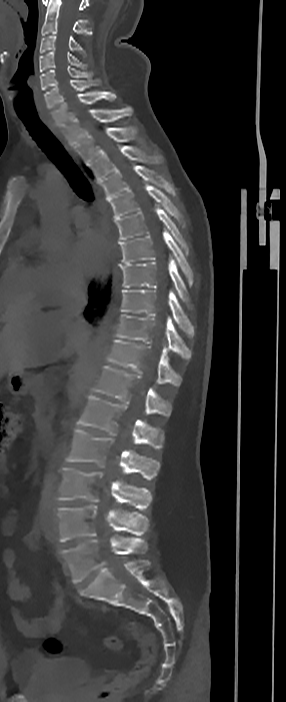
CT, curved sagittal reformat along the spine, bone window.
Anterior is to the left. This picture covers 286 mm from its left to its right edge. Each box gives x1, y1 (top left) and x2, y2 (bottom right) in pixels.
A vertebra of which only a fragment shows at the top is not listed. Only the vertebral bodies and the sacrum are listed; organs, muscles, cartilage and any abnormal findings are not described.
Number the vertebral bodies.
C2 at x1=41 y1=0 x2=60 y2=33 (only partly shown). The C3 vertebra is at x1=41 y1=34 x2=54 y2=47. C4 at x1=39 y1=52 x2=54 y2=65. The C5 vertebra is at x1=40 y1=69 x2=55 y2=83. C6 at x1=44 y1=87 x2=60 y2=105. C7 at x1=53 y1=104 x2=71 y2=121. T1: x1=63 y1=118 x2=84 y2=141. The T2 vertebra is at x1=77 y1=136 x2=99 y2=159. T3: x1=92 y1=154 x2=113 y2=175. T4: x1=103 y1=172 x2=124 y2=195. T5 at x1=111 y1=190 x2=137 y2=213. T6: x1=116 y1=212 x2=144 y2=237. T7 at x1=122 y1=235 x2=154 y2=261. T8: x1=123 y1=262 x2=155 y2=285. T9: x1=122 y1=288 x2=155 y2=313. The T10 vertebra is at x1=118 y1=314 x2=154 y2=340. The T11 vertebra is at x1=111 y1=340 x2=147 y2=368. T12: x1=98 y1=366 x2=137 y2=399. The L1 vertebra is at x1=81 y1=396 x2=122 y2=431. The L2 vertebra is at x1=71 y1=430 x2=112 y2=461. L3 at x1=61 y1=466 x2=99 y2=499. The L4 vertebra is at x1=59 y1=504 x2=96 y2=537. L5: x1=64 y1=538 x2=101 y2=579. The sacrum and coccyx are at x1=80 y1=560 x2=183 y2=689.